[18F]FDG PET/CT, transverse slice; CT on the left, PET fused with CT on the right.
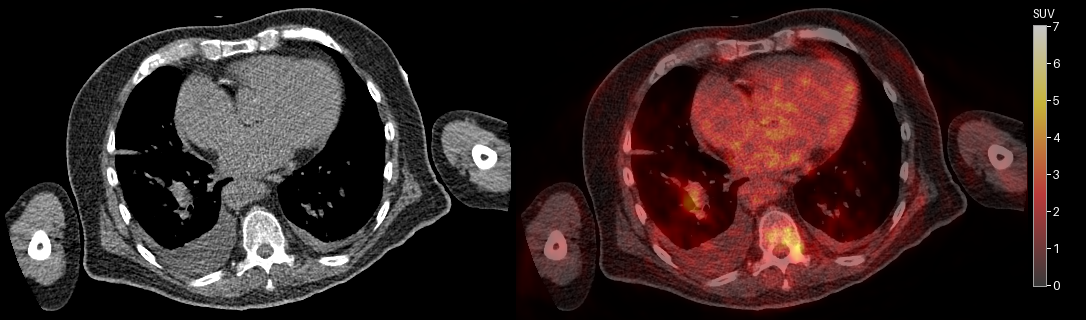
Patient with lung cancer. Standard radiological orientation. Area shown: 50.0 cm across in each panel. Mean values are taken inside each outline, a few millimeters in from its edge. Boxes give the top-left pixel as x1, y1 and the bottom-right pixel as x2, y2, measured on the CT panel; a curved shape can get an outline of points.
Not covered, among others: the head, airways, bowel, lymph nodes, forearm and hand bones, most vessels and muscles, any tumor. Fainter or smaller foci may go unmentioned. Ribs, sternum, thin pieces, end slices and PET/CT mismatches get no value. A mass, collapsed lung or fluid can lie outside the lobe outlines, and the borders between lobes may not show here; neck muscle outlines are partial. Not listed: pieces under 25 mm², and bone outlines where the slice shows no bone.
Chest.
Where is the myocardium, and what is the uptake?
Outline 301,60 317,60 330,67 340,87 340,110 333,130 319,143 303,149 297,147 298,142 317,129 328,110 329,91 323,77 304,70 297,73 279,95 270,100 258,98 278,74; SUVmean 2.3.
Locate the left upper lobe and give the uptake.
Outline 321,45 344,57 365,85 384,135 360,135 326,146 345,113 348,93 337,60; SUVmean 0.2.
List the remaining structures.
Aorta: x1=223 y1=182 x2=265 y2=207; SUVmean 2.2
Right lower lobe: x1=117 y1=151 x2=222 y2=247; SUVmean 1.0
Vertebrae (parts of two levels): x1=237 y1=210 x2=293 y2=275 and x1=266 y1=279 x2=271 y2=287; SUVmean 2.0 away from the focus
Right ventricle: x1=228 y1=54 x2=296 y2=95; SUVmean 1.4
Sternum: x1=221 y1=39 x2=254 y2=56
Left atrium: x1=221 y1=122 x2=294 y2=172; SUVmean 2.6
Left ventricle: x1=255 y1=71 x2=328 y2=144; SUVmean 2.3
Left lower lobe: x1=280 y1=136 x2=384 y2=239; SUVmean 0.7
Left humerus: x1=472 y1=144 x2=496 y2=168; SUVmean 0.9
Right atrium: x1=175 y1=76 x2=237 y2=149; SUVmean 2.1
Left deep back muscles: x1=272 y1=264 x2=320 y2=286; SUVmean 1.1
Right middle lobe: x1=115 y1=67 x2=182 y2=166; SUVmean 0.5
Right ribs: x1=134 y1=61 x2=148 y2=84 and x1=107 y1=131 x2=114 y2=152 and x1=107 y1=168 x2=117 y2=186 and x1=120 y1=205 x2=130 y2=224 and x1=138 y1=245 x2=160 y2=267 and x1=194 y1=271 x2=223 y2=284
Right humerus: x1=29 y1=230 x2=50 y2=259; SUVmean 1.3
Left ribs: x1=321 y1=36 x2=340 y2=52 and x1=368 y1=82 x2=379 y2=101 and x1=385 y1=124 x2=393 y2=140 and x1=385 y1=162 x2=391 y2=181 and x1=374 y1=202 x2=388 y2=230 and x1=318 y1=256 x2=347 y2=264
Right deep back muscles: x1=217 y1=268 x2=263 y2=292; SUVmean 1.3
There is a focus of increased uptake at the edge of the spine (peak SUV 5.1 in this picture), at x1=265 y1=228 x2=286 y2=253. A focus of increased uptake lies in the chest, right of the midline, at x1=169 y1=192 x2=181 y2=209; peak SUV 3.9 in this picture.